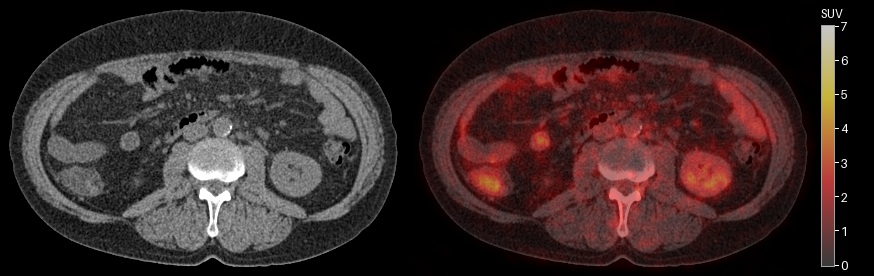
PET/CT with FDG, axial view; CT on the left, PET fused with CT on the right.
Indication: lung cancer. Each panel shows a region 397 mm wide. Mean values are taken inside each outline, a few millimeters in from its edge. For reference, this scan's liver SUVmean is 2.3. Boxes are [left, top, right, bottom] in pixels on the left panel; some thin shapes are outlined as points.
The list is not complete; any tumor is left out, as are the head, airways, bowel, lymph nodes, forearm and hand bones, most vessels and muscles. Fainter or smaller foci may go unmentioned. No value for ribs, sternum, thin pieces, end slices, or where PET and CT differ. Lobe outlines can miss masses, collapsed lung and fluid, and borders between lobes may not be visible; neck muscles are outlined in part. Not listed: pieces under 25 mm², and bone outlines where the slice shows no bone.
Abdomen.
The left kidney is at [270, 151, 321, 196], mean SUV 2.6, similar to the liver. Aorta [213, 117, 231, 134]: mean SUV 1.6, below the liver. IVC at [184, 125, 207, 139]. Left paraspinal muscles, [221, 200, 286, 248], mean SUV 0.8. Right paraspinal muscles [139, 200, 206, 247]: mean SUV 0.8. Left psoas muscle [245, 146, 263, 190]: mean SUV 1.2. The right psoas muscle is at [164, 143, 187, 187], mean SUV 1.3. Vertebra at [190, 163, 243, 181] and outline 201,189 215,198 224,192 229,194 229,199 222,201 218,208 215,218 217,234 214,236 210,236 207,231 210,209 207,200 199,197.